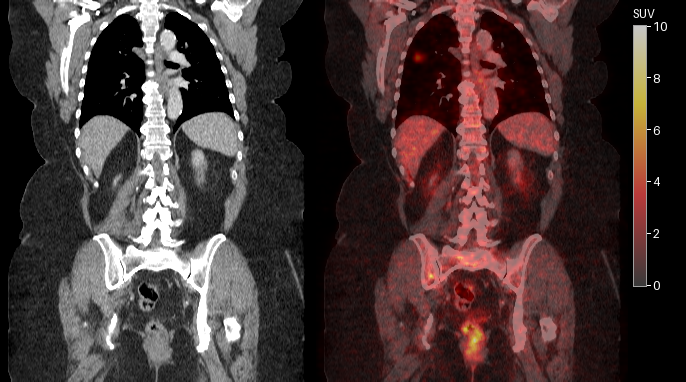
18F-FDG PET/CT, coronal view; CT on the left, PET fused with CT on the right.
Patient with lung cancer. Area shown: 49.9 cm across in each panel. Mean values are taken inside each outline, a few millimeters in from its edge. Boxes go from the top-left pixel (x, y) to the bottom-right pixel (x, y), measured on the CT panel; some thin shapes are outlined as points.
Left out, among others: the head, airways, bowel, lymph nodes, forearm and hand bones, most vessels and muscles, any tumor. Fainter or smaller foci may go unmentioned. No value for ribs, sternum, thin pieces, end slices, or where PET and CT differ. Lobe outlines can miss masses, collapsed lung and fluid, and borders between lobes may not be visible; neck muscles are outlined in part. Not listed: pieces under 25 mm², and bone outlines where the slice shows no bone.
The plane lies in the back part of the trunk.
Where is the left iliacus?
At (193, 247) to (203, 256).
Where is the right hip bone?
At (106, 313) to (116, 349).
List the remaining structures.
Left femur: (224, 316) to (238, 340); SUVmean about 1.4
Left ilium and ischium: outline (216, 234) (223, 234) (225, 239) (215, 249) (207, 273) (205, 292) (207, 312) (205, 321) (210, 330) (208, 333) (209, 340) (206, 349) (197, 351) (196, 346) (199, 344) (197, 307) (200, 302) (200, 292) (188, 282) (188, 277) (190, 276) (191, 260) (198, 260) (204, 256) (208, 243); SUVmean about 2.2
Left upper lobe: (165, 13) to (223, 78); SUVmean about 0.7, well below the liver
Left ribs: (177, 9) to (189, 18) and (160, 13) to (162, 18) and (199, 24) to (206, 31) and (210, 39) to (215, 46) and (216, 52) to (221, 59) and (221, 66) to (226, 74) and (226, 81) to (231, 87) and (229, 94) to (234, 102) and (233, 110) to (238, 121) and (238, 131) to (242, 139) and (238, 152) to (241, 160) and (232, 170) to (236, 179)
Right clavicle: (73, 0) to (98, 10); SUVmean about 1.4
Right upper lobe: (88, 15) to (142, 68); SUVmean about 0.7, well below the liver
Right ribs: (116, 6) to (134, 16) and (136, 13) to (139, 20) and (99, 22) to (106, 29) and (90, 37) to (95, 46) and (84, 52) to (89, 59) and (82, 66) to (86, 72) and (80, 79) to (83, 87) and (77, 94) to (82, 100) and (76, 110) to (79, 117) and (75, 129) to (78, 138) and (76, 148) to (79, 158) and (141, 150) to (143, 156) and (83, 167) to (86, 173) and (94, 182) to (96, 186)
Right humerus: (60, 4) to (64, 6)
Sacrum: (120, 245) to (189, 280); SUVmean about 2.8
Left humerus: (227, 0) to (249, 8); SUVmean about 1.3
Left gluteus maximus: (232, 313) to (255, 381); SUVmean about 1.1
Right kidney: (112, 174) to (120, 186)
Aorta: (167, 88) to (182, 121) and (160, 30) to (174, 50); SUVmean about 2.1, below the liver
Pulmonary artery: (169, 51) to (184, 63); SUVmean about 2.2, below the liver
Left kidney: (191, 150) to (206, 183)
Liver: (80, 116) to (128, 177); SUVmean about 3.0
Left clavicle: (196, 0) to (203, 3)
Right gluteus maximus: (59, 281) to (98, 381); SUVmean about 0.9
Vertebrae (parts of 16 levels): (130, 0) to (135, 3) and (140, 0) to (157, 5) and (141, 4) to (158, 16) and (141, 17) to (157, 27) and (143, 28) to (156, 38) and (144, 39) to (154, 50) and (145, 82) to (154, 85) and (144, 86) to (159, 98) and (144, 99) to (163, 111) and (143, 112) to (168, 128) and (143, 129) to (168, 145) and (144, 146) to (168, 160) and (143, 165) to (152, 175) and (164, 165) to (168, 173) and (144, 178) to (151, 188) and (149, 178) to (171, 203) and (166, 195) to (177, 207) and (143, 197) to (148, 201) and (148, 202) to (166, 222) and outline (147, 210) (149, 223) (154, 223) (157, 219) (164, 223) (167, 212) (171, 221) (180, 219) (180, 222) (177, 226) (166, 227) (163, 231) (161, 231) (160, 227) (155, 226) (150, 235) (148, 235) (145, 227) (147, 223) (143, 220) (143, 213) and (129, 227) to (150, 242) and (161, 230) to (181, 246); SUVmean about 2.9
Right lower lobe: (80, 58) to (144, 136); SUVmean about 0.9, well below the liver
Left gluteus medius: (212, 242) to (252, 315); SUVmean about 1.1
Right gluteus medius: (71, 240) to (103, 304); SUVmean about 1.3
Right ilium: (93, 232) to (123, 289); SUVmean about 2.8
Left scapula: (211, 0) to (241, 21); SUVmean about 1.6
Spleen: (181, 112) to (236, 156); SUVmean about 2.3, below the liver
Left lower lobe: (173, 75) to (234, 130); SUVmean about 0.9, well below the liver
Right deep back muscles: (133, 200) to (144, 214) and (134, 217) to (137, 222)
Right scapula: outline (82, 7) (87, 9) (89, 20) (77, 27) (72, 37) (67, 66) (66, 93) (62, 87) (60, 64) (63, 49) (67, 46) (69, 40) (69, 13) (71, 9) (75, 9) (77, 13) (80, 13) and (54, 0) to (72, 5); SUVmean about 1.4
A focus of increased uptake lies in the right lung field, in or next to the right upper lobe, at (99, 56) to (103, 59); peak SUV 4.8 in this picture.
There is increased uptake outside the named organs at (146, 326) to (165, 353) (peak SUV 9.1 in this picture).